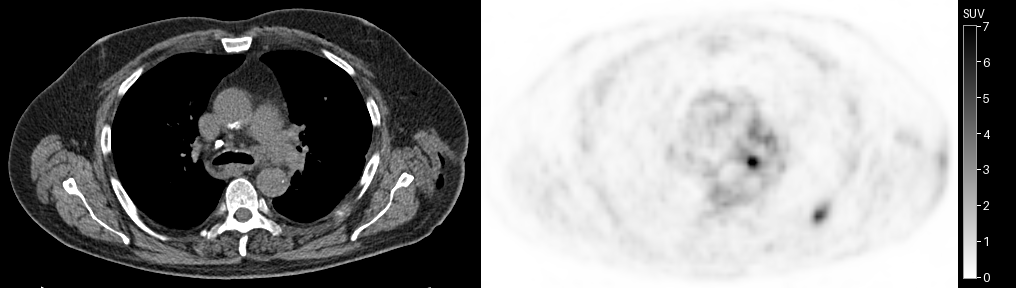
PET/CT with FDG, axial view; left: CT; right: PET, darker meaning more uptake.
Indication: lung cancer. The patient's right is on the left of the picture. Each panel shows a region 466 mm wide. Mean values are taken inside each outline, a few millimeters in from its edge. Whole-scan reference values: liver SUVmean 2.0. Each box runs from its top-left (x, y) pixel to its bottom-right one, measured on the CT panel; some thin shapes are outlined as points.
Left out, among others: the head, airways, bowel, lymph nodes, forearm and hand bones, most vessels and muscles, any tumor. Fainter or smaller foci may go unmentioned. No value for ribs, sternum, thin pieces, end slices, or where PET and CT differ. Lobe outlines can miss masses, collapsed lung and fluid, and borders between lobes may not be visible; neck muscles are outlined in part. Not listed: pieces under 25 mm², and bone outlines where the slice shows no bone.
Chest.
| Structure | Location | Uptake |
|---|---|---|
| left lower lobe | (274, 172) to (344, 222) | SUVmean 0.5, well below the liver |
| right lower lobe | outline (218, 195) (216, 205) (205, 219) (187, 228) (177, 226) (183, 221) (196, 217) | - |
| left upper lobe | (261, 52) to (371, 193) | SUVmean 0.4, well below the liver |
| right upper lobe | (112, 54) to (243, 226) | SUVmean 0.4, well below the liver |
| aorta | (214, 89) to (251, 123) and (257, 167) to (288, 196) | SUVmean 1.4, below the liver |
| pulmonary artery | (251, 106) to (299, 163) | SUVmean 2.1, similar to the liver |
| left deep back muscles | (249, 232) to (290, 254) | SUVmean 0.5 |
| right deep back muscles | (197, 234) to (237, 257) | SUVmean 0.6 |
| left scapula | outline (403, 173) (412, 176) (409, 184) (397, 188) (388, 208) (353, 239) (354, 233) (361, 226) (370, 222) (386, 207) (390, 200) (390, 193) | - |
| right scapula | outline (70, 178) (74, 180) (77, 189) (93, 214) (113, 230) (123, 234) (127, 238) (127, 242) (116, 232) (94, 219) (82, 199) (64, 188) (63, 183) | - |
| sternum | (222, 36) to (251, 51) | - |
| vertebrae (parts of two levels) | outline (238, 178) (253, 186) (257, 213) (276, 223) (279, 233) (272, 234) (267, 228) (254, 226) (245, 231) (231, 228) (208, 237) (212, 227) (228, 217) (226, 190) and (240, 235) to (247, 254) | SUVmean 2.0 |
| right ribs | (118, 69) to (140, 94) and (101, 127) to (110, 154) and outline (112, 180) (122, 187) (133, 204) (137, 219) (149, 231) (167, 239) (160, 239) (143, 230) (129, 216) (115, 193) and (217, 205) to (224, 216) | - |
| left ribs | (325, 52) to (354, 74) and (368, 100) to (379, 125) and (358, 157) to (377, 197) and (261, 201) to (271, 216) | - |
A focus of increased uptake lies in the chest, left of the midline, next to the pulmonary artery and the aorta, at (259, 152) to (278, 168); peak above SUV 7, the top of the scale. A focus of increased uptake lies in the chest, left of the midline, next to the left lower lobe, at (332, 207) to (345, 222); peak SUV 5.5 in this picture.